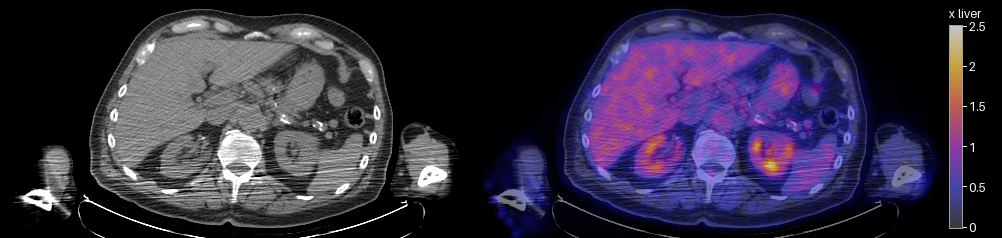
FDG PET/CT, axial slice; left: CT; right: fused PET/CT.
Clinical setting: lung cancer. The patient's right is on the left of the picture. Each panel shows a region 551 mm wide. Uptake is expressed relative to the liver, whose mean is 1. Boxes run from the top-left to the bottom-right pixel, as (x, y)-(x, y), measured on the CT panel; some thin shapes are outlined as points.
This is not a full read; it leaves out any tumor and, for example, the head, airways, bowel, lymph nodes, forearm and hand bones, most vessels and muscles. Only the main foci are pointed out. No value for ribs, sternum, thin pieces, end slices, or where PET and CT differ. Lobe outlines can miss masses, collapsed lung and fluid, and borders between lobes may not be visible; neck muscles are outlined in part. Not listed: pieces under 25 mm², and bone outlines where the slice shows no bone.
The slice passes through the abdomen.
| Structure | Location | Uptake |
|---|---|---|
| left adrenal gland | (272, 118)-(280, 125) | - |
| left kidney | (274, 130)-(317, 175) | mean uptake 1.2 times the liver's |
| right kidney | (160, 135)-(209, 178) | mean uptake 1.3 times the liver's |
| liver | (116, 34)-(293, 166) | here 1.0 times the whole liver's mean |
| pancreas | (279, 98)-(293, 114) and (263, 79)-(272, 88) | - |
| spleen | (308, 134)-(362, 193) | mean uptake 0.8 times the liver's |
| stomach | (285, 65)-(325, 114) | mean uptake 0.9 times the liver's |
| aorta | (236, 104)-(264, 129) | mean uptake 0.8 times the liver's |
| inferior vena cava | (206, 106)-(230, 124) | mean uptake 0.6 times the liver's |
| portal and splenic vein | (203, 90)-(235, 105) | mean uptake 0.7 times the liver's |
| left deep back muscles | (240, 184)-(294, 212) | mean uptake 0.4 times the liver's |
| right deep back muscles | (179, 182)-(229, 207) | mean uptake 0.4 times the liver's |
| left humerus | (418, 165)-(446, 186) | mean uptake 0.2 times the liver's |
| right humerus | (24, 189)-(54, 209) | mean uptake 0.2 times the liver's |
| vertebra | (218, 134)-(260, 168) and outline (251, 170) (251, 177) (238, 185) (236, 200) (231, 202) (233, 182) (224, 176) (224, 171) (239, 177) | mean uptake 0.7 times the liver's |
| right ribs | (118, 85)-(126, 96) and (111, 109)-(116, 120) and (108, 134)-(113, 147) and (123, 166)-(135, 179) and (162, 190)-(176, 193) | - |
| left ribs | (374, 106)-(379, 119) and (370, 132)-(375, 143) and (360, 156)-(367, 167) and (336, 184)-(349, 193) and (297, 196)-(312, 199) | - |
On PET there is increased uptake at (293, 161)-(300, 168), in or next to the left kidney (peak uptake 2.3 times the liver's mean).